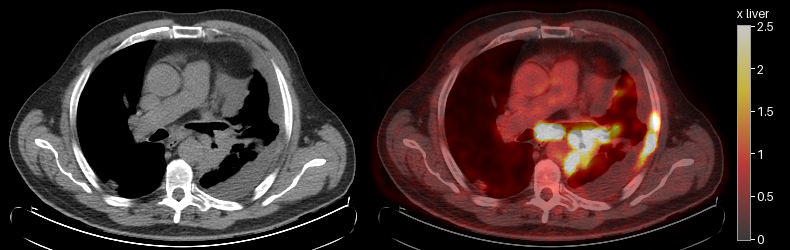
FDG PET/CT, transverse slice; left: CT; right: fused PET/CT.
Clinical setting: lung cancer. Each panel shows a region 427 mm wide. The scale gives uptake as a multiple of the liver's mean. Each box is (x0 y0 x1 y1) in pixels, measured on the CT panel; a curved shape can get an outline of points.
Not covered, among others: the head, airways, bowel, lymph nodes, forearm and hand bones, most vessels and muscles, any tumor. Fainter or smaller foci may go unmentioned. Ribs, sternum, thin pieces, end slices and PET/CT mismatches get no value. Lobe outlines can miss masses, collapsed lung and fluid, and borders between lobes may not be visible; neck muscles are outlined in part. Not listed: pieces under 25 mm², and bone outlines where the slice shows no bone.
The slice passes through the chest.
| Structure | Location | Uptake |
|---|---|---|
| right lower lobe | (95 143 166 198) | mean uptake 0.4 times the liver's |
| right upper lobe | (77 40 154 170) | mean uptake 0.3 times the liver's |
| aorta | (146 64 178 95) and (178 137 205 163) | mean uptake 0.8 times the liver's |
| pulmonary artery | (140 63 207 131) | mean uptake 0.8 times the liver's |
| left deep back muscles | (182 207 213 222) | mean uptake 0.5 times the liver's |
| right deep back muscles | (141 206 172 220) | mean uptake 0.4 times the liver's |
| left scapula | outline 313,159 323,159 324,162 320,165 307,167 292,187 268,203 263,204 270,196 285,190 305,164 | - |
| right scapula | outline 36,139 48,142 56,152 61,168 76,181 83,182 90,190 86,190 64,173 58,166 55,154 49,148 38,145 35,141 | - |
| sternum | (172 26 201 37) | - |
| vertebrae (parts of two levels) | (172 160 190 172) and (159 165 207 210) and (174 211 179 222) | - |
| right ribs | (113 41 126 52) and outline 87,69 89,69 89,72 78,98 76,112 74,117 71,117 72,95 78,81 and outline 79,152 94,175 97,187 92,184 82,170 76,156 76,153 and (107 197 130 206) | - |
| left ribs | outline 275,67 282,75 290,100 289,136 286,132 284,102 and (253 174 274 199) and outline 193,184 210,197 237,203 240,208 223,209 211,206 192,191 | - |
A focus of increased uptake lies in the chest, near the midline, next to the aorta and the pulmonary artery, at (165 122 197 141); peak above 2.5 times the liver's mean, the top of the scale. An area of increased uptake lies in the chest, left of the midline, next to the aorta, covering (195 124 252 175); peak above 2.5 times the liver's mean, the top of the scale. Increased uptake in the chest, left of the midline, next to a left rib covers (270 113 290 166) (peak above 2.5 times the liver's mean, the top of the scale). There is a focus of increased uptake in the chest, left of the midline (peak uptake 1.5 times the liver's mean), at (248 91 253 94).